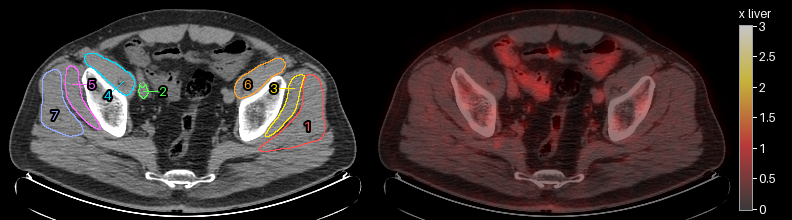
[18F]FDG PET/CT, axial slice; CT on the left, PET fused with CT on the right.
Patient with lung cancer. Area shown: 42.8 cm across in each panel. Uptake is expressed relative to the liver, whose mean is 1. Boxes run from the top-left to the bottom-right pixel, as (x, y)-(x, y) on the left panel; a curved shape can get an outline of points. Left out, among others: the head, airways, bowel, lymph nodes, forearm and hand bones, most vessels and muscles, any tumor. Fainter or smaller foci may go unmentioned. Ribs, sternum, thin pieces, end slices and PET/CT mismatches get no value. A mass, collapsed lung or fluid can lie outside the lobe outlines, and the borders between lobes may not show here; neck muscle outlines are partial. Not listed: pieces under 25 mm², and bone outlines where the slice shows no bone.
Pelvis.
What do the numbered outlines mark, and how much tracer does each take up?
1: left gluteus medius, mean uptake 0.3 times the liver's
2: right external iliac vein
3: left gluteus minimus, mean uptake 0.3 times the liver's
4: right iliopsoas, mean uptake 0.3 times the liver's
5: right gluteus minimus, mean uptake 0.3 times the liver's
6: left iliopsoas, mean uptake 0.2 times the liver's
7: right gluteus medius, mean uptake 0.4 times the liver's
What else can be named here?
Left external iliac artery: (222, 88)-(227, 92)
Right external iliac artery: (136, 71)-(144, 86)
Left external iliac vein: (223, 90)-(233, 103)
Left gluteus maximus: (212, 140)-(329, 194); mean uptake 0.2 times the liver's
Right gluteus maximus: (33, 127)-(147, 193); mean uptake 0.2 times the liver's
Left ilium: (239, 76)-(285, 140); mean uptake 0.4 times the liver's
Right ilium: (82, 68)-(126, 136); mean uptake 0.5 times the liver's
Sacrum: (146, 170)-(214, 187); mean uptake 0.2 times the liver's